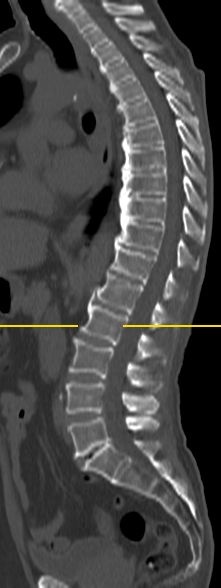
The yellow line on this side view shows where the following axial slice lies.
The line crosses the L2 vertebral body.
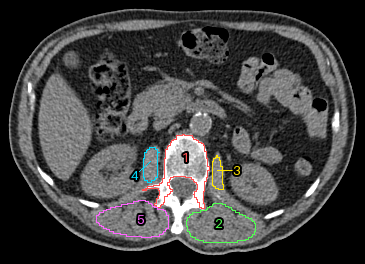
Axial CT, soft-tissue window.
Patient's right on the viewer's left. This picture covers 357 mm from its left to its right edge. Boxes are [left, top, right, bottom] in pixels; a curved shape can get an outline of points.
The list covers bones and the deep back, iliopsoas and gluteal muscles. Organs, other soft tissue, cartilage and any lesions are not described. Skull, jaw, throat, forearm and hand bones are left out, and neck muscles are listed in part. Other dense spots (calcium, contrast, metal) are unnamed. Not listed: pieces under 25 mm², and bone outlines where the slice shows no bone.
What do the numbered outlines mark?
1: L2
2: left paraspinal muscles
3: left psoas muscle
4: right psoas muscle
5: right paraspinal muscles
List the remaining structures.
Part of L1: outline 170,195 176,198 179,206 191,198 196,203 196,207 181,212 181,230 178,233 171,231 176,217 173,209 165,204
Left rib 10: [332, 112, 339, 129]
Left rib 11: [306, 178, 319, 196]
Left rib 12: [266, 210, 283, 217]
Right rib 10: [29, 83, 34, 97]
Right rib 11: [38, 167, 51, 183]
Right rib 12: [79, 200, 97, 206]